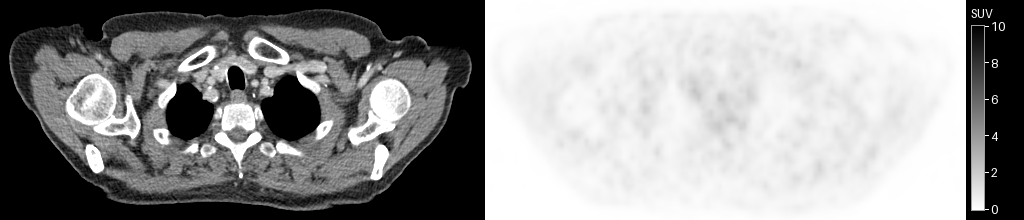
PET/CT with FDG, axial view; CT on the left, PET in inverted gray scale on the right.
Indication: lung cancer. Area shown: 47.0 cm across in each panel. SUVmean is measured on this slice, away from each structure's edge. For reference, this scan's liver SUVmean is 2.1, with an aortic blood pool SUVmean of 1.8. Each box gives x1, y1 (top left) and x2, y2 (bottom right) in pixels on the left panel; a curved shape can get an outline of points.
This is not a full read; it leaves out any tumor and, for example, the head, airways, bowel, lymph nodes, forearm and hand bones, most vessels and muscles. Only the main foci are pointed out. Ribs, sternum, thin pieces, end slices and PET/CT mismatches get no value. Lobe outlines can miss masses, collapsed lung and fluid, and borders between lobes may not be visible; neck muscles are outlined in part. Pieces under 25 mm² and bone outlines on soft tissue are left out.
Level of the thoracic inlet.
Outlined structures:
Upper lobe of the left lung: x1=263 y1=78 x2=319 y2=140; mean SUV 0.4, well below the liver
Upper lobe of the right lung: x1=167 y1=85 x2=211 y2=138; mean SUV 0.4, well below the liver
Left lobe of the thyroid: x1=235 y1=56 x2=256 y2=75
Right lobe of the thyroid: x1=212 y1=56 x2=234 y2=80; mean SUV 1.0, below the liver
Left paraspinal muscles: x1=244 y1=150 x2=276 y2=177; mean SUV 0.7
Right paraspinal muscles: x1=200 y1=148 x2=233 y2=175; mean SUV 0.7
Left clavicle: x1=250 y1=38 x2=289 y2=64; mean SUV 0.9
Right clavicle: x1=177 y1=46 x2=215 y2=71; mean SUV 0.7
Left humerus: x1=369 y1=78 x2=410 y2=122; mean SUV 0.5
Right humerus: x1=66 y1=74 x2=115 y2=126; mean SUV 0.4
Left scapula: outline 369,111 396,123 376,138 388,151 382,173 376,179 371,177 375,145 371,141 354,144 348,135 351,128 367,121; mean SUV 0.9
Right scapula: x1=91 y1=98 x2=139 y2=137 and x1=85 y1=145 x2=102 y2=172; mean SUV 0.6
Vertebrae (parts of two levels): x1=221 y1=104 x2=254 y2=129 and outline 218,133 222,133 223,138 230,139 234,144 242,144 249,136 254,138 257,133 260,136 256,143 247,146 243,152 240,159 242,173 240,177 238,172 240,168 231,148 215,140 and x1=260 y1=142 x2=274 y2=155 and x1=201 y1=144 x2=214 y2=155; mean SUV 1.7
Right ribs: x1=158 y1=84 x2=176 y2=107 and x1=154 y1=128 x2=168 y2=143 and x1=187 y1=144 x2=197 y2=151
Left ribs: x1=297 y1=73 x2=319 y2=92 and x1=256 y1=109 x2=262 y2=118 and x1=317 y1=121 x2=331 y2=138 and x1=276 y1=143 x2=299 y2=154